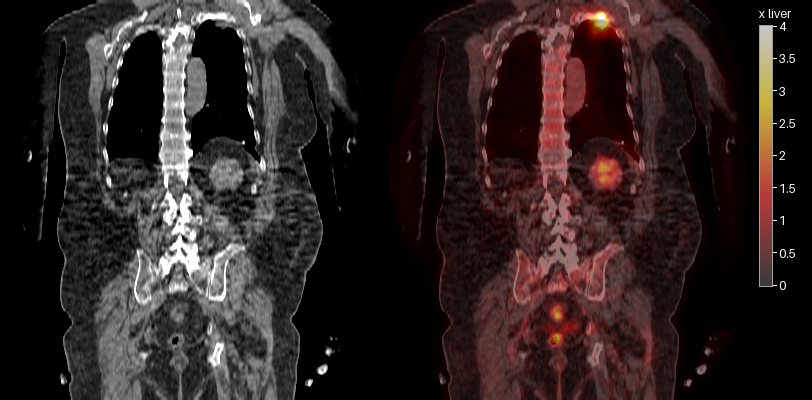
FDG PET/CT, coronal slice; left: CT; right: fused PET/CT.
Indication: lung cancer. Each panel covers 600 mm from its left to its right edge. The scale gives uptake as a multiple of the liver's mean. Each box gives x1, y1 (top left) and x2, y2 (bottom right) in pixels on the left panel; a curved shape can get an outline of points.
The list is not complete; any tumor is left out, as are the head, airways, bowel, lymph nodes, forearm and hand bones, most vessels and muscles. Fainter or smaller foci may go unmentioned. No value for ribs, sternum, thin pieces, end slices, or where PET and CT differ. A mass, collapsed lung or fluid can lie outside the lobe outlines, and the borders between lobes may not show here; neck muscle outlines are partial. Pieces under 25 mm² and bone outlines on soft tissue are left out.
The plane lies in the back part of the trunk.
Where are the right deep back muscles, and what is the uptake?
At x1=141 y1=216 x2=167 y2=261 and x1=159 y1=9 x2=176 y2=27; mean uptake 0.4 times the liver's.
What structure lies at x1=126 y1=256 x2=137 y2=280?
Right gluteus medius.
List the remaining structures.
Left gluteus maximus: x1=248 y1=291 x2=270 y2=330 and x1=246 y1=359 x2=262 y2=390; mean uptake 0.3 times the liver's
Left scapula: outline 236,0 245,0 245,2 248,3 252,16 256,16 258,12 260,18 257,24 252,24 250,21 250,12 244,3 243,2 242,5 241,2 236,2
Left ilium: x1=208 y1=244 x2=244 y2=299; mean uptake 0.7 times the liver's
Right gluteus maximus: x1=97 y1=275 x2=139 y2=399; mean uptake 0.4 times the liver's
Left ischium: x1=209 y1=341 x2=223 y2=365; mean uptake 0.5 times the liver's
Sacrum: x1=187 y1=262 x2=210 y2=296 and x1=149 y1=266 x2=169 y2=299 and x1=169 y1=281 x2=187 y2=290; mean uptake 0.8 times the liver's
Right upper lobe: x1=130 y1=31 x2=159 y2=49
Left kidney: x1=208 y1=156 x2=243 y2=193; mean uptake 1.7 times the liver's
Right ilium: x1=134 y1=250 x2=151 y2=302; mean uptake 0.8 times the liver's
Right ischium: x1=141 y1=353 x2=145 y2=358
Spleen: x1=250 y1=159 x2=255 y2=171
Aorta: x1=185 y1=56 x2=206 y2=115; mean uptake 0.8 times the liver's
Left ribs: x1=199 y1=12 x2=234 y2=21 and x1=191 y1=31 x2=194 y2=36 and x1=237 y1=31 x2=244 y2=40 and x1=243 y1=47 x2=248 y2=55 and x1=245 y1=62 x2=250 y2=74 and x1=248 y1=81 x2=252 y2=93 and x1=248 y1=103 x2=253 y2=118 and x1=254 y1=131 x2=259 y2=143 and x1=261 y1=159 x2=264 y2=171 and x1=252 y1=184 x2=255 y2=193
Left hip bone: x1=208 y1=325 x2=211 y2=333
Left deep back muscles: x1=182 y1=3 x2=197 y2=24 and x1=198 y1=237 x2=207 y2=246; mean uptake 0.6 times the liver's
Right lower lobe: x1=107 y1=44 x2=162 y2=161; mean uptake 0.2 times the liver's
Left gluteus medius: x1=227 y1=253 x2=255 y2=311; mean uptake 0.3 times the liver's
Vertebrae (parts of 16 levels): x1=177 y1=9 x2=180 y2=18 and x1=191 y1=16 x2=197 y2=24 and x1=175 y1=22 x2=189 y2=30 and x1=163 y1=28 x2=177 y2=40 and x1=182 y1=28 x2=189 y2=43 and x1=167 y1=41 x2=186 y2=61 and x1=165 y1=59 x2=184 y2=77 and x1=163 y1=75 x2=183 y2=90 and x1=164 y1=91 x2=183 y2=105 and x1=163 y1=106 x2=184 y2=121 and x1=161 y1=122 x2=188 y2=136 and x1=160 y1=134 x2=191 y2=155 and x1=161 y1=153 x2=188 y2=174 and x1=181 y1=172 x2=186 y2=183 and x1=164 y1=175 x2=167 y2=186 and x1=160 y1=191 x2=177 y2=221 and x1=179 y1=194 x2=191 y2=221 and x1=163 y1=209 x2=167 y2=221 and x1=186 y1=209 x2=200 y2=224 and x1=172 y1=219 x2=190 y2=240 and x1=191 y1=228 x2=195 y2=240 and outline 179,234 183,244 194,244 191,255 187,255 182,246 174,246 173,249 171,249 173,244 176,243 and outline 195,244 197,252 195,258 192,258 189,262 189,265 187,265 186,261 180,261 179,258 176,261 171,261 170,265 165,265 164,259 166,256 174,256 177,250 180,250 183,256 191,256; mean uptake 1.0 times the liver's
Right ribs: x1=135 y1=28 x2=158 y2=33 and x1=162 y1=41 x2=167 y2=49 and x1=123 y1=44 x2=129 y2=52 and x1=163 y1=53 x2=165 y2=61 and x1=117 y1=59 x2=121 y2=68 and x1=113 y1=78 x2=117 y2=86 and x1=108 y1=97 x2=112 y2=108 and x1=103 y1=125 x2=107 y2=133 and x1=103 y1=150 x2=107 y2=161 and x1=107 y1=178 x2=110 y2=186 and x1=123 y1=194 x2=127 y2=196
Left lower lobe: x1=191 y1=28 x2=259 y2=158; mean uptake 0.3 times the liver's
Right scapula: outline 144,12 145,18 143,21 135,21 131,27 125,27 121,31 118,40 113,44 110,55 106,58 106,44 112,44 116,40 120,25 127,25 130,19 133,19 134,16 137,19 138,16 143,16
Increased uptake in or close to the left kidney lies at x1=220 y1=162 x2=228 y2=171 and x1=222 y1=178 x2=228 y2=180; highest among them: peak uptake 2.7 times the liver's mean.
There is a focus of increased uptake in the chest, left of the midline, next to a left rib and the left lower lobe (peak over 4 x liver, where the scale ends), at x1=207 y1=9 x2=236 y2=36.
There is increased uptake at x1=174 y1=334 x2=180 y2=343 and x1=175 y1=306 x2=181 y2=318 (highest among them: peak uptake 2.8 times the liver's mean).